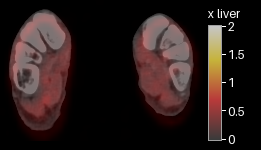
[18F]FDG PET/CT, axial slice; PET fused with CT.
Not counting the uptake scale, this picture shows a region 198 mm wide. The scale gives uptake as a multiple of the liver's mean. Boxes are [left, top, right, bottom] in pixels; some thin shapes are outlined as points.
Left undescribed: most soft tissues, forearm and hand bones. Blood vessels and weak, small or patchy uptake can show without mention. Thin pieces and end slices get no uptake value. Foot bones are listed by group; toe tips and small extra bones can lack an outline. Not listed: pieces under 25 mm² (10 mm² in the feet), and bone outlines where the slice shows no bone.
Ankle or foot level.
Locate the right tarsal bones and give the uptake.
At [13, 13, 64, 92]; mean uptake 0.1 times the liver's.
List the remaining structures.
Left tarsal and metatarsal bones: [143, 16, 189, 92]; mean uptake 0.1 times the liver's